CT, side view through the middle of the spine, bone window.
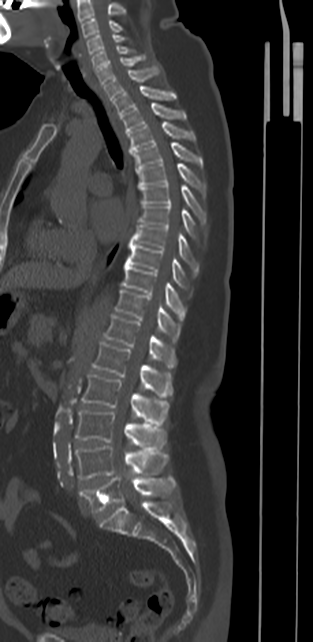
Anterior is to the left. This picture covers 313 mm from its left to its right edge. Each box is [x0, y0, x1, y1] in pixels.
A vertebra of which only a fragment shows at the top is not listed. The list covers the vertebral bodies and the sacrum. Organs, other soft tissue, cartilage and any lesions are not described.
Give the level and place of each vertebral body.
The vertebral bodies shown are:
C2: [77, 0, 95, 22] (cut by the top edge)
C3: [82, 20, 97, 34]
C4: [87, 37, 102, 51]
C5: [92, 52, 106, 67]
C6: [97, 65, 111, 81]
C7: [105, 82, 120, 95]
T1: [115, 95, 131, 110]
T2: [122, 110, 143, 128]
T3: [133, 128, 152, 144]
T4: [137, 146, 159, 164]
T5: [144, 165, 164, 184]
T6: [144, 185, 167, 203]
T7: [144, 206, 168, 224]
T8: [138, 227, 166, 247]
T9: [134, 246, 161, 268]
T10: [124, 268, 154, 292]
T11: [118, 292, 148, 318]
T12: [107, 318, 138, 345]
L1: [96, 344, 129, 375]
L2: [86, 375, 119, 405]
L3: [77, 412, 114, 440]
L4: [78, 447, 112, 477]
L5: [85, 481, 122, 510]
Sacrum and coccyx: [100, 501, 196, 632]